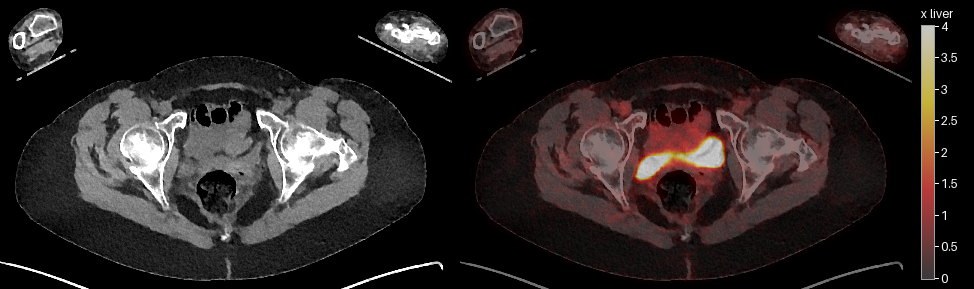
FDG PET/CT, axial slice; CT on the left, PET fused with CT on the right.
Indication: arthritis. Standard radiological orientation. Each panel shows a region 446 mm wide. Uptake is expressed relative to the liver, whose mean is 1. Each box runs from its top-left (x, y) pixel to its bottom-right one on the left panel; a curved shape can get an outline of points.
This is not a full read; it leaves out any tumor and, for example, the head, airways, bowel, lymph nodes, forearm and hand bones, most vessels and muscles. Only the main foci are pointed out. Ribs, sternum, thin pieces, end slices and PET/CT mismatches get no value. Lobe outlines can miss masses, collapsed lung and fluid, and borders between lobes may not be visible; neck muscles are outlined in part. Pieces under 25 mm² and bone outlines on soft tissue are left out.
The slice passes through the pelvis.
Structures:
- Left femoral artery: (283, 98) to (292, 106)
- Right femoral artery: (151, 101) to (158, 108)
- Left femoral vein: (273, 101) to (284, 112)
- Right femoral vein: (157, 101) to (170, 114)
- Left gluteus maximus: outline (353, 170) (363, 172) (363, 183) (352, 196) (300, 220) (275, 236) (259, 242) (245, 239) (245, 230) (260, 218); mean uptake 0.2 times the liver's
- Right gluteus maximus: outline (83, 173) (123, 195) (147, 201) (176, 215) (202, 230) (209, 240) (206, 245) (196, 245) (91, 202) (80, 192) (79, 180); mean uptake 0.2 times the liver's
- Right gluteus medius: (76, 132) to (104, 177); mean uptake 0.3 times the liver's
- Right gluteus minimus: (99, 146) to (121, 174)
- Left iliopsoas: (296, 97) to (326, 126); mean uptake 0.3 times the liver's
- Right iliopsoas: (119, 98) to (150, 117); mean uptake 0.2 times the liver's
- Left hip bone around the acetabulum: outline (257, 111) (271, 112) (283, 120) (286, 124) (277, 134) (277, 142) (291, 159) (313, 165) (285, 201) (281, 199) (283, 172) (280, 162) (271, 134) (258, 125); mean uptake 0.3 times the liver's
- Right hip bone around the acetabulum: outline (178, 111) (187, 112) (187, 121) (173, 134) (173, 144) (162, 171) (165, 201) (161, 204) (135, 176) (132, 168) (148, 165) (157, 159) (168, 144) (168, 137) (155, 123); mean uptake 0.3 times the liver's
- Left femur: (281, 123) to (356, 171); mean uptake 0.2 times the liver's
- Right femur: (118, 125) to (164, 167); mean uptake 0.2 times the liver's
There is increased uptake at (175, 136) to (264, 179) (peak above 4 times the liver's mean, the top of the scale).